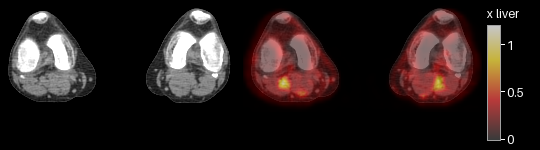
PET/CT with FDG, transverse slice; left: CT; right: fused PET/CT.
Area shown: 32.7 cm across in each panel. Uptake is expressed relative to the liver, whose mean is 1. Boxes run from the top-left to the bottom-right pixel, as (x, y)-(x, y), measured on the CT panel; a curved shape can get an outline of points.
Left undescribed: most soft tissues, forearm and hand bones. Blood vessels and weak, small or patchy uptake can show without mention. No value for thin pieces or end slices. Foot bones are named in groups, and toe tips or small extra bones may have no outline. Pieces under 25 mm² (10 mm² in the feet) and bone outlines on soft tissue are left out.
At or near the knees.
Structures:
Left femur: (166, 31)-(223, 74); mean uptake 0.1 times the liver's
Right femur: (46, 34)-(73, 70) and (17, 38)-(39, 72); mean uptake 0.1 times the liver's
Left patella: (190, 11)-(209, 23); mean uptake 0.1 times the liver's
Right patella: (33, 12)-(47, 21)